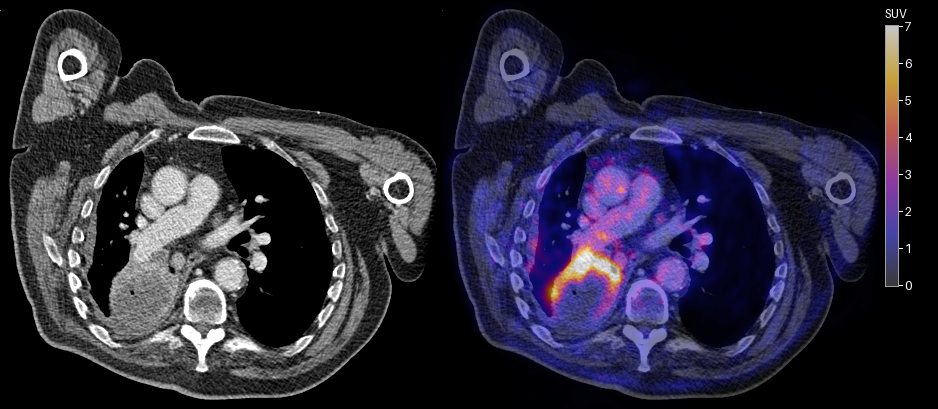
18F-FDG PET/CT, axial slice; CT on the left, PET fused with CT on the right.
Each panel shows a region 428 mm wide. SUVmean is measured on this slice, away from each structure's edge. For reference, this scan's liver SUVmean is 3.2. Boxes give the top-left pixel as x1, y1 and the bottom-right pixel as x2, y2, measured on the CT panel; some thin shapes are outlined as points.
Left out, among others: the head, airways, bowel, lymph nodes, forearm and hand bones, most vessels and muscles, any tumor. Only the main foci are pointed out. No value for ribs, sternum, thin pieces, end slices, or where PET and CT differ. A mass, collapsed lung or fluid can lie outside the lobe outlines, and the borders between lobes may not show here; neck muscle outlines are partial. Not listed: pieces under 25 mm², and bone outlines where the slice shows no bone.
Thoracic level.
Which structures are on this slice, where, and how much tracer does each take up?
Left lower lobe, x1=237 y1=251 x2=331 y2=345, SUVmean 0.3, well below the liver. Right lower lobe at x1=88 y1=275 x2=100 y2=304 and x1=96 y1=258 x2=119 y2=273. Left upper lobe, x1=223 y1=146 x2=330 y2=265, SUVmean 0.6, well below the liver. Right upper lobe, x1=97 y1=154 x2=143 y2=262, SUVmean 0.8, well below the liver. Aorta x1=152 y1=166 x2=186 y2=204 and x1=215 y1=258 x2=243 y2=290: SUVmean 2.3, below the liver. The pulmonary artery is at x1=138 y1=175 x2=217 y2=251 and x1=258 y1=255 x2=265 y2=265 and x1=261 y1=235 x2=270 y2=242, SUVmean 2.4, below the liver. Left deep back muscles, x1=209 y1=348 x2=251 y2=371, SUVmean 0.5. Right deep back muscles x1=147 y1=343 x2=196 y2=368: SUVmean 0.7. Left humerus, x1=383 y1=172 x2=413 y2=204, SUVmean 0.5. The right humerus is at x1=58 y1=49 x2=86 y2=80, SUVmean 0.5. The right scapula is at x1=46 y1=238 x2=61 y2=262. Sternum at x1=192 y1=131 x2=233 y2=141. The vertebrae (parts of three levels) are at x1=187 y1=280 x2=214 y2=290 and x1=184 y1=286 x2=225 y2=324 and x1=184 y1=326 x2=194 y2=330 and outline 183,328 196,331 201,339 206,339 210,331 223,332 222,338 212,342 206,349 203,357 205,370 198,370 198,349 184,336 181,331 and x1=170 y1=339 x2=180 y2=344, SUVmean 1.5. The right ribs are at x1=134 y1=131 x2=156 y2=150 and x1=95 y1=168 x2=108 y2=188 and x1=81 y1=200 x2=91 y2=217 and x1=73 y1=228 x2=83 y2=242 and x1=69 y1=251 x2=79 y2=265 and x1=69 y1=274 x2=80 y2=291 and x1=75 y1=297 x2=86 y2=318 and x1=90 y1=326 x2=119 y2=345 and x1=148 y1=334 x2=165 y2=342. Left ribs at x1=267 y1=142 x2=294 y2=165 and x1=314 y1=185 x2=326 y2=204 and x1=326 y1=217 x2=337 y2=231 and x1=332 y1=242 x2=340 y2=256 and x1=334 y1=265 x2=343 y2=276 and x1=327 y1=283 x2=340 y2=301 and x1=318 y1=306 x2=331 y2=327 and x1=284 y1=335 x2=311 y2=354 and x1=232 y1=339 x2=260 y2=351.
An area of increased uptake lies in the chest, right of the midline, next to the pulmonary artery, covering x1=106 y1=247 x2=179 y2=299; peak above SUV 7, the top of the scale.